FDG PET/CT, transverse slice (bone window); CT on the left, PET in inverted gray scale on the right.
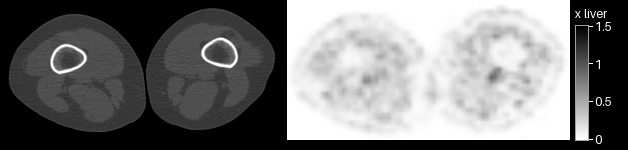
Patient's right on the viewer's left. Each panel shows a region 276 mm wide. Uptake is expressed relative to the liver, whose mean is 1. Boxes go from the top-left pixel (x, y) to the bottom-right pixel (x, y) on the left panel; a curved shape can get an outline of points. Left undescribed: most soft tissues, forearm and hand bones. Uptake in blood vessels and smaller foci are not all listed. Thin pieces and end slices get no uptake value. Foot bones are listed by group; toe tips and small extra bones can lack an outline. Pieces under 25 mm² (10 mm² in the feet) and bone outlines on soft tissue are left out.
Thighs.
| Structure | Location | Uptake |
|---|---|---|
| left femur | (200, 37) to (238, 68) | mean uptake 0.1 times the liver's |
| right femur | (50, 43) to (87, 74) | mean uptake 0.1 times the liver's |